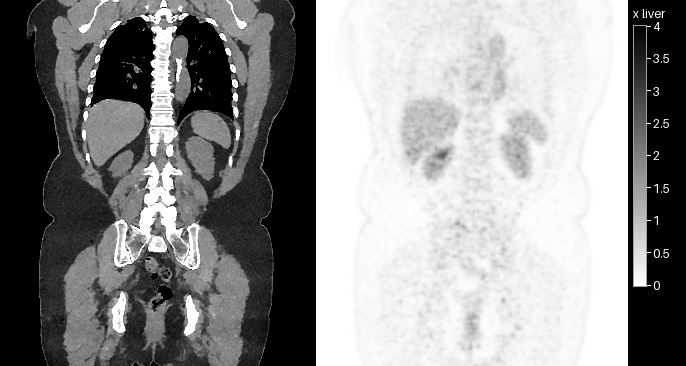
PET/CT with FDG, coronal slice; CT on the left, PET in inverted gray scale on the right.
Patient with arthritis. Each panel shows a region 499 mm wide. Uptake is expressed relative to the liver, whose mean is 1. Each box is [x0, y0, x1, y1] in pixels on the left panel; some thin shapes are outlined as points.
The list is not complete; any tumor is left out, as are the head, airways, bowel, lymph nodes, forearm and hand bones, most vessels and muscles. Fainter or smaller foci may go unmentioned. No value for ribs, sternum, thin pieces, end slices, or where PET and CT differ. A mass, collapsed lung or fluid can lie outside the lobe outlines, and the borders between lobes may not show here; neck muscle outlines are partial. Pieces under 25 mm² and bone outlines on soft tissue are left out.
The plane lies in the back part of the trunk.
[{"structure": "left kidney", "location": "[185, 136, 213, 178]", "uptake": "about 1.2 x liver"}, {"structure": "right kidney", "location": "[109, 150, 132, 175]", "uptake": "about 1.6 x liver"}, {"structure": "liver", "location": "[87, 99, 143, 165]", "uptake": "mean uptake on this slice 1.0 times the whole liver's mean"}, {"structure": "lower lobe of the left lung", "location": "[178, 22, 232, 123]", "uptake": "about 0.2 x liver"}, {"structure": "lower lobe of the right lung", "location": "[91, 42, 153, 116]", "uptake": "about 0.3 x liver"}, {"structure": "upper lobe of the left lung", "location": "[178, 15, 205, 39]"}, {"structure": "upper lobe of the right lung", "location": "[105, 16, 153, 48]", "uptake": "about 0.3 x liver"}, {"structure": "spleen", "location": "[191, 110, 230, 146]", "uptake": "about 0.9 x liver"}, {"structure": "aorta", "location": "[172, 35, 190, 100]", "uptake": "about 0.9 x liver"}, {"structure": "left paraspinal muscles", "location": "[173, 182, 195, 221] and [167, 0, 184, 10]", "uptake": "about 0.2 x liver"}, {"structure": "right paraspinal muscles", "location": "[122, 194, 142, 221] and [141, 0, 159, 11]", "uptake": "about 0.4 x liver"}, {"structure": "left gluteus maximus", "location": "[202, 255, 246, 365]", "uptake": "about 0.2 x liver"}, {"structure": "right gluteus maximus", "location": "[65, 247, 101, 365]", "uptake": "about 0.2 x liver"}, {"structure": "left gluteus medius", "location": "[199, 227, 217, 284]", "uptake": "about 0.2 x liver"}, {"structure": "right gluteus medius", "location": "[98, 225, 116, 271]", "uptake": "about 0.1 x liver"}, {"structure": "right psoas muscle", "location": "[141, 159, 143, 164]"}, {"structure": "left iliac bone", "location": "[183, 224, 199, 269]", "uptake": "about 0.4 x liver"}, {"structure": "left pelvic bone", "location": "[183, 296, 198, 335]", "uptake": "about 0.3 x liver"}, {"structure": "right iliac bone", "location": "[115, 220, 130, 266]", "uptake": "about 0.4 x liver"}, {"structure": "right pelvic bone", "location": "[112, 292, 125, 333]", "uptake": "about 0.2 x liver"}, {"structure": "sacrum", "location": "[126, 225, 149, 261] and [166, 229, 189, 263] and [148, 236, 166, 251]", "uptake": "about 0.4 x liver"}, {"structure": "left scapula", "location": "[226, 0, 245, 28]"}, {"structure": "right scapula", "location": "outline 100,0 107,0 104,0 96,7 93,18 90,21 90,25 86,30 81,33 79,30 79,26 88,23 93,16 96,5 99,3"}, {"structure": "vertebrae (parts of 17 levels)", "location": "[160, 0, 166, 6] and [178, 6, 181, 10] and [155, 7, 170, 16] and [148, 15, 159, 23] and [167, 15, 177, 21] and [155, 27, 171, 40] and [154, 41, 170, 51] and [152, 52, 168, 63] and [151, 61, 168, 73] and [153, 74, 170, 84] and [151, 86, 172, 96] and [151, 97, 171, 109] and [150, 111, 173, 124] and [149, 127, 172, 141] and [150, 144, 156, 155] and [166, 145, 172, 156] and [143, 162, 158, 188] and outline 168,162 172,169 179,170 181,174 169,174 167,176 167,184 165,188 161,178 161,172 and [145, 177, 172, 204] and [144, 194, 148, 204] and [171, 196, 174, 204] and [144, 202, 173, 218] and [160, 209, 175, 228] and [140, 210, 153, 225]", "uptake": "about 0.5 x liver"}, {"structure": "right ribs", "location": "[141, 15, 148, 20] and [110, 21, 118, 29] and [151, 26, 154, 31] and [99, 40, 105, 46] and [94, 56, 99, 61] and [91, 70, 95, 76] and [88, 85, 92, 93] and [86, 97, 90, 105] and [83, 111, 87, 120] and [82, 130, 84, 140] and [86, 154, 88, 161]"}, {"structure": "left ribs", "location": "[178, 14, 187, 19] and [206, 19, 215, 25] and [172, 26, 175, 30] and [219, 34, 225, 40] and [225, 49, 229, 55] and [230, 65, 234, 71] and [232, 80, 236, 86] and [232, 94, 236, 100] and [233, 109, 237, 116] and [236, 130, 239, 139] and [229, 156, 231, 165]"}]
On PET there is increased uptake at [121, 151, 129, 158], in or next to the right kidney (up to 2.6 x liver).